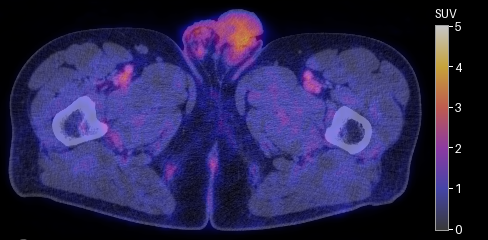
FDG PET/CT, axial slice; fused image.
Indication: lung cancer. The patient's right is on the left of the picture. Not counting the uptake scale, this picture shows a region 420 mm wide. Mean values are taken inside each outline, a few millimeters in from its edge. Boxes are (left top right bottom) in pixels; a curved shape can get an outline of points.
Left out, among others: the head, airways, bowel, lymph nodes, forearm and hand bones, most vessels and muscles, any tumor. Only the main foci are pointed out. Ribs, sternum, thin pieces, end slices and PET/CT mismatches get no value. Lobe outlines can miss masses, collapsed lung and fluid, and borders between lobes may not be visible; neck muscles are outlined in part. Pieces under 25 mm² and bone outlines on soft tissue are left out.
Level of the upper thighs, below the pelvic bones.
Left gluteus maximus (256 155 375 212): SUVmean 0.8. Right gluteus maximus (45 147 168 209): SUVmean 0.7. Left femur, (325 106 371 153), SUVmean 0.8. Right femur (52 96 106 145): SUVmean 0.9.